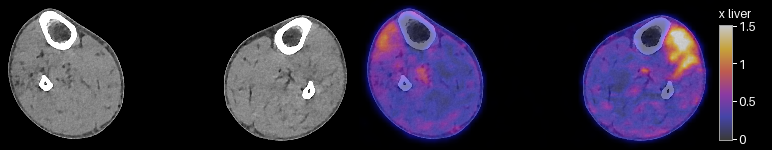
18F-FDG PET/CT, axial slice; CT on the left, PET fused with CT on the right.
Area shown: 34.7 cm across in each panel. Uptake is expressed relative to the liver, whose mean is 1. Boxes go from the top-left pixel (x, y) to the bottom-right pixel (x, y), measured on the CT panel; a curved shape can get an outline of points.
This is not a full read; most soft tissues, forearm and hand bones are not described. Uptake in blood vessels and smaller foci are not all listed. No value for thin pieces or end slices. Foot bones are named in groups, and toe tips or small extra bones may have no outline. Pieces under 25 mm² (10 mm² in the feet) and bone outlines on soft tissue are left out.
Lower legs.
[{"structure": "left fibula", "location": "(303, 81) to (314, 98)"}, {"structure": "right fibula", "location": "(39, 75) to (52, 91)"}, {"structure": "left tibia", "location": "(275, 16) to (311, 54)", "uptake": "mean uptake 0.1 times the liver's"}, {"structure": "right tibia", "location": "(39, 10) to (76, 49)", "uptake": "mean uptake 0.1 times the liver's"}]
There is a focus of increased uptake in the left lower leg, next to the left tibia (peak above 1.5 times the liver's mean, the top of the scale), at (305, 25) to (340, 76). A blood vessel, other physiologic uptake, inflammation or a lesion can look like this.